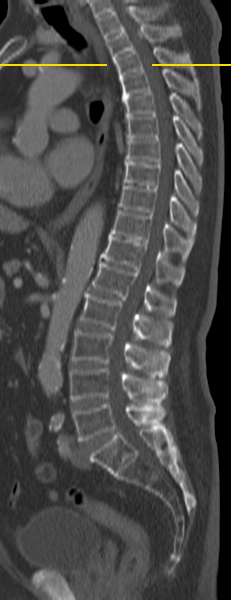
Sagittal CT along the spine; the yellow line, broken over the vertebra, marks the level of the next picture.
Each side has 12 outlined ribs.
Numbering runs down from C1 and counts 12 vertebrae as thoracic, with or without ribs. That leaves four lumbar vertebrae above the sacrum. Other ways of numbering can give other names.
The line crosses the T3 vertebral body.
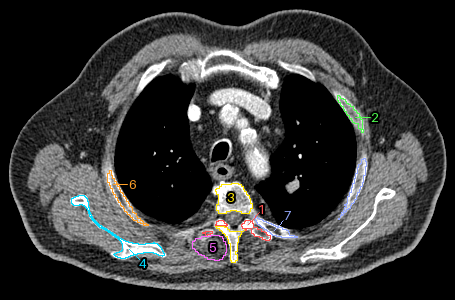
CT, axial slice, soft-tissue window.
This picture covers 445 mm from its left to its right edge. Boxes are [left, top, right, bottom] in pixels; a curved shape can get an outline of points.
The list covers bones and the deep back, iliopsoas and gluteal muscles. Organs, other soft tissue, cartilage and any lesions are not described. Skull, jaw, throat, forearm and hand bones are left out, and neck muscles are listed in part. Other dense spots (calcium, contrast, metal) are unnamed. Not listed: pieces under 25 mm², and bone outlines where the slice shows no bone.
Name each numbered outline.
1: T4 vertebra
2: left 3rd rib
3: T3 vertebra
4: right scapula
5: right deep back muscles
6: right 3rd rib
7: left 4th rib
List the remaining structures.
Left 1st rib: [270, 70, 277, 86]
Left 2nd rib: [281, 63, 314, 80]
Right 2nd rib: [137, 63, 165, 94]
Sternum: [201, 50, 260, 79]
Left scapula: outline 384,188 393,190 394,194 380,200 373,217 341,246 343,256 301,258 310,249 330,249 350,236 372,214 376,196
Left deep back muscles: [240, 236, 269, 262]